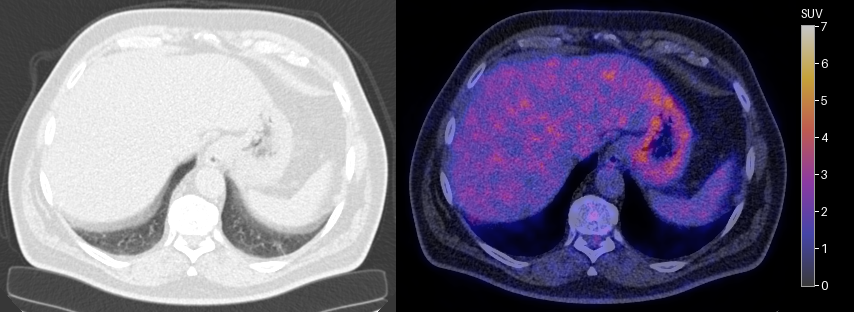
[18F]FDG PET/CT, transverse slice (lung window); CT on the left, PET fused with CT on the right.
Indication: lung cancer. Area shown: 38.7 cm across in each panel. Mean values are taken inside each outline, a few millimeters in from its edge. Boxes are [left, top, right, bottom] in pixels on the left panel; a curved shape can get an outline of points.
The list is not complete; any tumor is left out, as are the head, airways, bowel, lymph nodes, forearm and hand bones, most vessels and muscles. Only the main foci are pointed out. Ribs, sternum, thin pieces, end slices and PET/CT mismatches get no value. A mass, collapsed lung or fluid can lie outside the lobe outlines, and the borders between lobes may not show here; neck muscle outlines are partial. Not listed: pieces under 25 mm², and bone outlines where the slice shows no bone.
Lower chest and upper abdomen.
Anatomy and uptake:
Liver: [47, 53, 269, 222]; SUVmean 2.1
Left lower lobe: outline 225,175 234,181 254,216 268,226 295,230 315,223 324,215 329,215 328,220 314,237 288,254 267,259 248,256 222,231 221,215 227,194; SUVmean 0.3
Right lower lobe: outline 192,156 195,156 195,165 172,190 163,232 151,248 132,256 118,256 90,245 75,231 75,227 107,229 137,220 152,205 173,170; SUVmean 0.4
Spleen: [247, 163, 331, 225]; SUVmean 1.8
Stomach: [225, 100, 292, 186]; SUVmean 2.6; in or next to it: peak SUV 4.5 in this picture
Aorta: [195, 167, 224, 197]; SUVmean 1.2
Inferior vena cava: [172, 144, 189, 155]
Left deep back muscles: [198, 253, 247, 282]; SUVmean 0.7
Right deep back muscles: [133, 252, 186, 282]; SUVmean 0.9
Vertebrae (parts of three levels): [168, 196, 217, 223] and [181, 230, 204, 234] and [176, 238, 184, 243] and [202, 240, 211, 245] and [175, 243, 214, 260] and [188, 267, 195, 274]
Right ribs: [68, 64, 84, 88] and [45, 120, 54, 143] and [41, 173, 52, 205] and [166, 230, 174, 244] and [82, 244, 129, 266]
Left ribs: [335, 83, 349, 111] and [347, 149, 352, 179] and [321, 204, 341, 236] and [213, 229, 221, 240] and [250, 263, 283, 271]